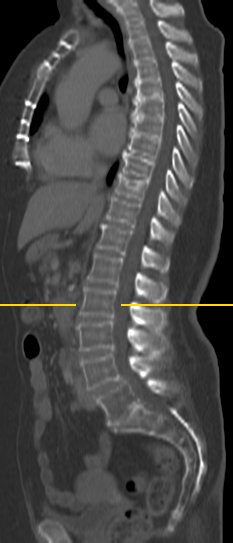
The yellow line on this side view shows where the following axial slice lies.
The line crosses the L2 vertebral body.
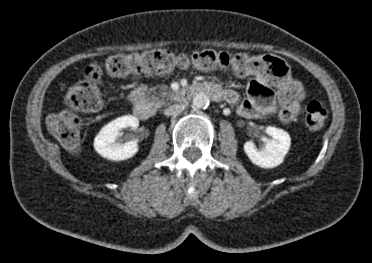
Transverse CT slice, soft-tissue window.
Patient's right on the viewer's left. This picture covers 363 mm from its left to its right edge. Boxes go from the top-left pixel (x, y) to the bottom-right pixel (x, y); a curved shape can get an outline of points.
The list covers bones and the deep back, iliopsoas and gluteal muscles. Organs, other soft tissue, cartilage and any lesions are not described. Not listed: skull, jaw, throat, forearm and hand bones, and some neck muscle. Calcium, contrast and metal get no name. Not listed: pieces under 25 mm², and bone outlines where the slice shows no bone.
| Structure | Location |
|---|---|
| L2 vertebra | (155, 114) to (222, 175) |
| left 11th rib | (317, 139) to (327, 161) |
| left 12th rib | (274, 178) to (285, 183) |
| right 12th rib | (106, 184) to (116, 187) |
| left deep back muscles | (198, 170) to (256, 216) |
| right deep back muscles | (125, 170) to (187, 215) |
| left psoas | (218, 122) to (236, 158) |
| right psoas | (151, 125) to (167, 158) |